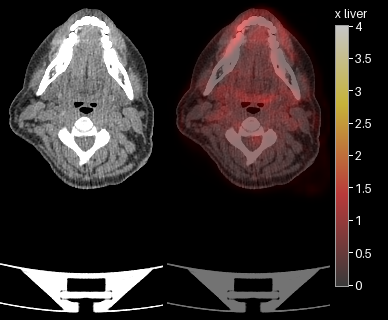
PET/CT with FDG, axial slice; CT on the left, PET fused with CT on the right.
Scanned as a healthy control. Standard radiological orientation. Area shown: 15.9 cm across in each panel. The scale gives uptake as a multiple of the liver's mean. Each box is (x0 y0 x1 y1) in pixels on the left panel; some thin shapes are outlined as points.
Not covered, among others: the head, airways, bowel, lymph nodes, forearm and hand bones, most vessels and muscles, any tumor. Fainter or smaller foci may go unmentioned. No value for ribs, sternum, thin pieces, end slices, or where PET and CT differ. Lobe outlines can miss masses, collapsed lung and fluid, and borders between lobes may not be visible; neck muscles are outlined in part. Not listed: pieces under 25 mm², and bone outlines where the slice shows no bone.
Level of the middle cervical spine.
Cervical vertebrae (parts of two levels): (76 118 92 129) and outline 73,127 81,133 87,133 93,127 96,133 106,130 109,140 81,163 78,153 59,137 61,130 72,133.